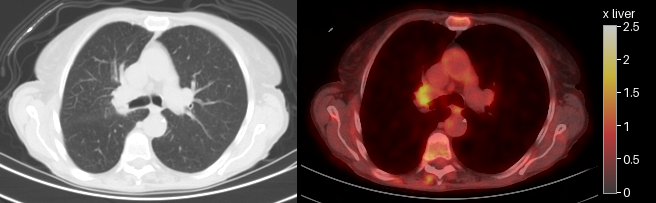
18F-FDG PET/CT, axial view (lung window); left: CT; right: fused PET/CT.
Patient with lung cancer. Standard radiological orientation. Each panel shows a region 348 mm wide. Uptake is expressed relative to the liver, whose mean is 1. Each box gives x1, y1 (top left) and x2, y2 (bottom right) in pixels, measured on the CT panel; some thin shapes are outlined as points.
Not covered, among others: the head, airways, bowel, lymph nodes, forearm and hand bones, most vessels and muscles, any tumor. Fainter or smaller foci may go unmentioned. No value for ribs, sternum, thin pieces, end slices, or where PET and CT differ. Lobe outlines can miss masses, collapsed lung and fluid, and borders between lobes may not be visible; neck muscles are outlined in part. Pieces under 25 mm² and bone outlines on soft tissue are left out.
The slice passes through the chest.
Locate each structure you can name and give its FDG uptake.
The left lower lobe is at x1=152 y1=108 x2=216 y2=172, mean uptake 0.2 times the liver's. The right lower lobe is at x1=61 y1=108 x2=148 y2=172, mean uptake 0.3 times the liver's. Left upper lobe x1=156 y1=25 x2=247 y2=158: mean uptake 0.2 times the liver's. Right upper lobe, x1=60 y1=21 x2=153 y2=125, mean uptake 0.2 times the liver's. The aorta is at x1=141 y1=49 x2=169 y2=79 and x1=143 y1=113 x2=166 y2=136, mean uptake 0.8 times the liver's. The pulmonary artery is at x1=165 y1=77 x2=181 y2=106. The left deep back muscles are at x1=143 y1=174 x2=164 y2=184. Right deep back muscles at x1=109 y1=174 x2=134 y2=187. Left scapula: outline 259,124 262,124 264,128 254,136 251,146 240,157 233,159 222,172 219,173 219,169 227,161 239,156 250,145 254,130. Right scapula at outline 28,106 32,106 37,113 39,136 56,154 57,159 39,138 37,134 37,121 27,111. Sternum: x1=145 y1=16 x2=169 y2=30. Vertebra, x1=124 y1=133 x2=149 y2=160 and x1=125 y1=166 x2=152 y2=177, mean uptake 1.1 times the liver's. Right ribs at x1=60 y1=60 x2=71 y2=96 and x1=54 y1=114 x2=59 y2=132 and x1=56 y1=141 x2=65 y2=158 and x1=74 y1=169 x2=91 y2=179. Left ribs: x1=236 y1=54 x2=248 y2=80 and x1=246 y1=103 x2=252 y2=122 and x1=235 y1=128 x2=245 y2=142 and x1=193 y1=155 x2=227 y2=178.
A focus of increased uptake lies in the chest, right of the midline, next to the right upper lobe, at x1=117 y1=85 x2=128 y2=104; peak uptake 2.0 times the liver's mean.